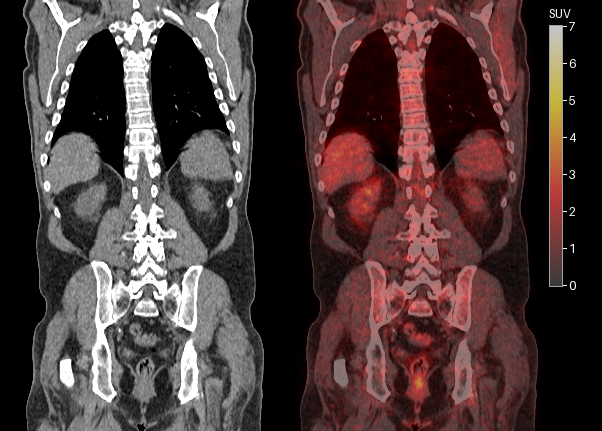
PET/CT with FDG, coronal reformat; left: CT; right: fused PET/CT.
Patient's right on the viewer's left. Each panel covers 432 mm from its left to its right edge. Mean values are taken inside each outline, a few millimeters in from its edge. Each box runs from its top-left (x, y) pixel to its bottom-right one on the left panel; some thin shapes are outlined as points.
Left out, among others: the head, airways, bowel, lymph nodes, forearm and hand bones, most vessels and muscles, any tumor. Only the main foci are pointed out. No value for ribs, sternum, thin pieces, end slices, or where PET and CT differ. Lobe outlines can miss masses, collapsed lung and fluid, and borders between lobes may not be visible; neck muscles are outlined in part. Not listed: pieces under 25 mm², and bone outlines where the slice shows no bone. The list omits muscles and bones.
The plane lies in the back part of the trunk.
| Structure | Location | Uptake |
|---|---|---|
| left kidney | (190, 184) to (211, 211) | - |
| right kidney | (74, 184) to (106, 218) | SUVmean 2.2 |
| liver | (48, 133) to (99, 194) | SUVmean 2.1 |
| left lower lobe | (151, 39) to (228, 168) | SUVmean 0.5 |
| right lower lobe | (52, 60) to (124, 171) | SUVmean 0.5 |
| left upper lobe | (158, 24) to (203, 59) | SUVmean 0.6 |
| right upper lobe | (73, 30) to (121, 72) | SUVmean 0.6 |
| spleen | (179, 129) to (232, 179) | SUVmean 1.5 |